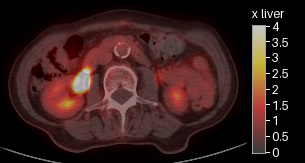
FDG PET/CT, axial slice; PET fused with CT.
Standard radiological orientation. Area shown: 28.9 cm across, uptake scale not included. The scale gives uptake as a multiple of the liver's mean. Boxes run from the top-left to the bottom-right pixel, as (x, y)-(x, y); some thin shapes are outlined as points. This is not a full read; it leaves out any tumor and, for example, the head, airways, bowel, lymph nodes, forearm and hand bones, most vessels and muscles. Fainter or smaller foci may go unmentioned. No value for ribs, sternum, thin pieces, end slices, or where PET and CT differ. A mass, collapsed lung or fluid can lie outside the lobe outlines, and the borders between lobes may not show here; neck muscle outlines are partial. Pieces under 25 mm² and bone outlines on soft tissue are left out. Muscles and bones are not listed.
Abdominal level.
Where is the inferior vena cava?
At (97, 51)-(110, 64).
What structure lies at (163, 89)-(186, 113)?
Left kidney, mean uptake 1.3 times the liver's.
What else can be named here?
Right kidney: (41, 75)-(82, 118); mean uptake 1.4 times the liver's
Aorta: (114, 42)-(130, 56)
On PET there is increased uptake at (60, 99)-(72, 107) and (71, 67)-(90, 93), in or next to the right kidney (highest among them: peak above 4 times the liver's mean, the top of the scale).